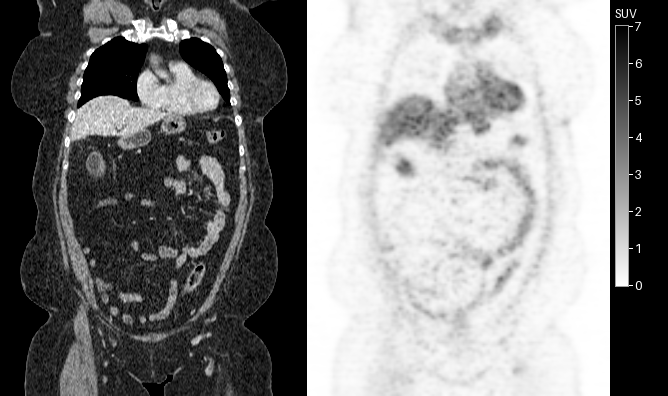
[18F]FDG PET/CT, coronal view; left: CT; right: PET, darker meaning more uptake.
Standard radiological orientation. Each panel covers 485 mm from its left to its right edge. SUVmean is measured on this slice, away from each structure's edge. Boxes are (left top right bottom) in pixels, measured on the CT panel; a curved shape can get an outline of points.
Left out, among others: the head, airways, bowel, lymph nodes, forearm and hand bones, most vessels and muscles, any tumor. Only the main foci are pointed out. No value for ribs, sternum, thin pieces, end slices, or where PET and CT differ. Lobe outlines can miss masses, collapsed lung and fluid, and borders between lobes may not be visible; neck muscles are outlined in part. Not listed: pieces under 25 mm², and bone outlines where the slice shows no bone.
The plane lies in the front part of the trunk.
Liver, (71 96 168 140), SUVmean about 3.2. Right middle lobe (77 68 138 106): SUVmean about 0.4. The left upper lobe is at (179 38 229 102), SUVmean about 0.4. Right upper lobe, (87 38 146 68), SUVmean about 0.4. Stomach, (118 129 150 147) and (160 116 184 134), SUVmean about 2.7. Myocardium (183 79 219 112): SUVmean about 3.3. The right atrium is at (136 71 160 108), SUVmean about 2.2. The left ventricle is at (194 86 214 106), SUVmean about 3.3. Right ventricle, (157 66 196 115), SUVmean about 2.7. Aorta at (155 71 166 78) and (151 58 156 63). Portal and splenic vein: (117 126 121 128). Pulmonary artery: (171 62 184 67). The left clavicle is at (167 19 175 31), SUVmean about 1.2. Right clavicle, (133 19 144 31), SUVmean about 1.6. Sternum: (140 26 172 40). The right ribs are at (123 30 129 37) and (102 38 109 44) and (87 49 93 55) and (82 62 86 68) and (77 79 81 85) and (75 92 79 98) and (68 113 74 121) and (65 137 69 145) and (63 161 67 166). Left ribs at (201 38 209 42) and (216 49 222 55) and (223 64 228 72) and (227 81 231 89) and (230 98 236 104) and (235 116 240 125) and (239 145 243 155).